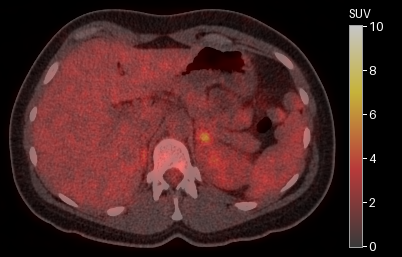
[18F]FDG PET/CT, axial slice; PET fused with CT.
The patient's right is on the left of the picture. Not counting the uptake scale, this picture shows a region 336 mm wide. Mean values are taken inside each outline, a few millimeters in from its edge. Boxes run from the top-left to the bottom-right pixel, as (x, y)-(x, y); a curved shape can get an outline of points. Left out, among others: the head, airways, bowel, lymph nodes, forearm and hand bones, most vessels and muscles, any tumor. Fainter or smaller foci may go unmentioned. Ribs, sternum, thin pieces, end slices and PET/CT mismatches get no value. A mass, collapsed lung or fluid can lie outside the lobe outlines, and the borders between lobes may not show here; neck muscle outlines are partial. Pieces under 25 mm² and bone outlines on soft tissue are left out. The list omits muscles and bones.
Abdominal level.
Left adrenal, (196, 127)-(206, 140), no mean, as the focus overlaps it. The right adrenal is at (141, 138)-(148, 164). Left kidney (207, 144)-(243, 186): mean SUV 3.2. Liver, (35, 38)-(201, 206), mean SUV 2.3. Pancreas outline (181, 81) (203, 88) (212, 120) (229, 132) (249, 133) (258, 141) (257, 149) (245, 151) (207, 134) (173, 89) (173, 84): mean SUV 2.0. Spleen (236, 112)-(303, 198): mean SUV 2.4. Stomach with its contents, (181, 45)-(257, 100), mean SUV 1.1. Aorta, (169, 115)-(191, 137), mean SUV 1.7. IVC (135, 115)-(160, 140): mean SUV 1.9.
There is a focus of increased uptake over the left adrenal (SUV up to 5.5 here), at (199, 132)-(210, 142).